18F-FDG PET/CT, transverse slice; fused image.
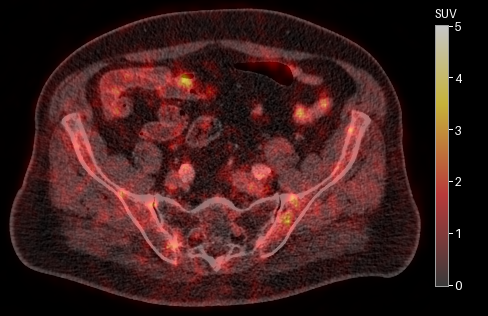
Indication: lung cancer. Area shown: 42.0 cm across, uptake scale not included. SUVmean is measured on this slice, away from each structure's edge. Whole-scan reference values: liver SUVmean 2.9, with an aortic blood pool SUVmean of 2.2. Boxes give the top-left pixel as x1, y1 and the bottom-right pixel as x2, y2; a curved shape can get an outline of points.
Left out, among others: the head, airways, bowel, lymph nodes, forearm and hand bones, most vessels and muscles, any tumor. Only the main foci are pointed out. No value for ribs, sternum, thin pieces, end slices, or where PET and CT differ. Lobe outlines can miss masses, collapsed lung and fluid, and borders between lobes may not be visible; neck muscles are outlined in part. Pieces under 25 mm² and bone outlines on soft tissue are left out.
Pelvic level.
| Structure | Location | Uptake |
|---|---|---|
| left iliac artery | x1=252 y1=165 x2=269 y2=178 | - |
| right iliac artery | x1=180 y1=163 x2=192 y2=178 | - |
| left iliac vein | x1=235 y1=172 x2=263 y2=194 | SUVmean about 1.6, below the liver |
| right iliac vein | x1=166 y1=171 x2=180 y2=187 | - |
| left deep back muscles | x1=232 y1=259 x2=249 y2=270 | - |
| right deep back muscles | x1=181 y1=257 x2=208 y2=275 | SUVmean about 0.9 |
| left gluteus maximus | x1=272 y1=223 x2=368 y2=271 | SUVmean about 0.5 |
| right gluteus maximus | x1=61 y1=220 x2=159 y2=275 | SUVmean about 0.6 |
| left gluteus medius | outline 370,140 377,140 383,149 382,188 377,201 363,210 347,213 309,230 300,230 300,223 310,212 354,178 | SUVmean about 0.8 |
| right gluteus medius | x1=49 y1=149 x2=128 y2=227 | SUVmean about 0.8 |
| left gluteus minimus | x1=324 y1=171 x2=351 y2=194 | - |
| right gluteus minimus | outline 63,135 85,170 111,194 111,198 87,184 76,173 64,150 61,139 | - |
| left iliopsoas | x1=264 y1=117 x2=348 y2=190 | SUVmean about 0.7 |
| right iliopsoas | x1=89 y1=132 x2=160 y2=190 | SUVmean about 0.6 |
| left ilium | outline 353,110 366,113 370,121 359,141 352,166 336,183 313,199 283,246 272,255 262,256 262,239 281,207 282,194 307,190 336,167 347,143 | SUVmean about 1.6 |
| right ilium | outline 70,113 80,116 81,126 101,170 122,187 152,196 155,215 174,245 174,261 165,261 151,249 118,196 84,169 62,124 62,118 | SUVmean about 1.3 |
| sacrum | x1=155 y1=196 x2=278 y2=272 | SUVmean about 0.7 |